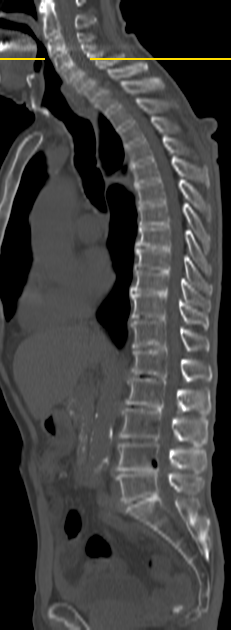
Sagittal CT along the spine; the yellow line, broken over the vertebra, marks the level of the next picture.
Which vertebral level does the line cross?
Level: C4.
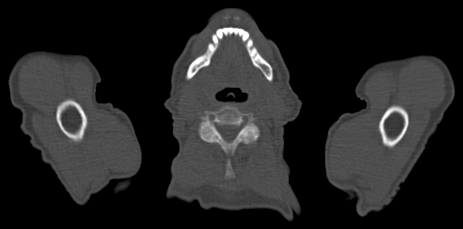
CT, axial slice, bone window.
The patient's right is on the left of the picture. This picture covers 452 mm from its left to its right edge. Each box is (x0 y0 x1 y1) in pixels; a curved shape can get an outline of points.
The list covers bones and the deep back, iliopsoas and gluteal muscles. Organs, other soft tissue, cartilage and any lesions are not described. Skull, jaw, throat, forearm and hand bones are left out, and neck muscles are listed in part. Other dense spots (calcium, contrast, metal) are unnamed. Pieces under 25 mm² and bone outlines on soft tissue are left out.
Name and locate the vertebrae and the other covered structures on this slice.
C4: (202 107 253 124). Part of C5 at (199 122 258 155). Part of C6: (225 160 233 178). The left humerus is at (379 104 408 148). The right humerus is at (56 98 87 142). The left paraspinal muscles (part) are at (237 164 255 183). Right paraspinal muscles (part): (199 159 218 178).